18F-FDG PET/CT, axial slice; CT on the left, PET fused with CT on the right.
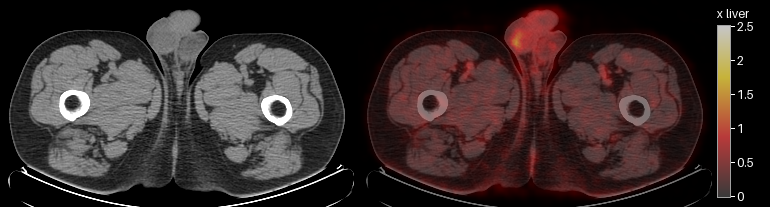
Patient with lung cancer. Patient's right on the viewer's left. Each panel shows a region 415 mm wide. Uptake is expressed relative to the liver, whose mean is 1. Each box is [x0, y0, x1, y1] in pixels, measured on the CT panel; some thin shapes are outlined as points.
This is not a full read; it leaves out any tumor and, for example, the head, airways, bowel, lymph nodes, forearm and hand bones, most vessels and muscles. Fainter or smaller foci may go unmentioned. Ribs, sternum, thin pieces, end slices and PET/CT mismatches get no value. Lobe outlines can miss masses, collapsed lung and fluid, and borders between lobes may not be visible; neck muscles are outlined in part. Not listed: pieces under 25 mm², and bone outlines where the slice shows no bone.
Level of the upper thighs, below the pelvic bones.
On this slice:
Left gluteus maximus: [257, 135, 298, 175]; mean uptake 0.2 times the liver's
Right gluteus maximus: [54, 133, 99, 173]; mean uptake 0.2 times the liver's
Left femur: [261, 95, 292, 125]; mean uptake 0.1 times the liver's
Right femur: [59, 90, 89, 120]; mean uptake 0.2 times the liver's